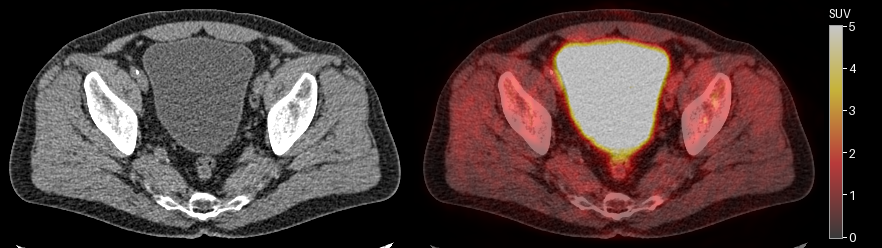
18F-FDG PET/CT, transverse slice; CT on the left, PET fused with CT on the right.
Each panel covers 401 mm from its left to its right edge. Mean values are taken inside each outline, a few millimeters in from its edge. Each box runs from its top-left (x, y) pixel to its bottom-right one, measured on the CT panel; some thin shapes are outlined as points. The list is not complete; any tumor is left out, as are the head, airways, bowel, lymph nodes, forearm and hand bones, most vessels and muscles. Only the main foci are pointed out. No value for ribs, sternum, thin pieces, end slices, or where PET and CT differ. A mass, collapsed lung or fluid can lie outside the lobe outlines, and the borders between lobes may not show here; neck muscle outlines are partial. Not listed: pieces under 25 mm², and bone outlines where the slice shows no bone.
Pelvic level.
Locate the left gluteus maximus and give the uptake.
Outline (369, 157) (375, 164) (376, 176) (367, 186) (306, 196) (255, 221) (246, 221) (242, 216) (248, 205) (267, 196) (296, 174) (339, 164) (355, 164); SUVmean about 0.7.
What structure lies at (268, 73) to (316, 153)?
Left ilium, SUVmean about 1.5.
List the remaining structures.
Right gluteus medius: (35, 85) to (96, 161); SUVmean about 1.1
Left iliopsoas: (263, 54) to (319, 103); SUVmean about 1.2
Urinary bladder: (144, 38) to (253, 150); peak over SUV 5, where the scale ends
Left gluteus medius: (291, 82) to (370, 169); SUVmean about 0.8
Right gluteus minimus: outline (68, 74) (74, 74) (78, 79) (82, 110) (107, 136) (113, 149) (95, 143) (72, 123) (63, 103) (63, 79); SUVmean about 1.1
Right iliopsoas: (80, 57) to (139, 106); SUVmean about 1.0
Left gluteus minimus: outline (326, 74) (341, 80) (335, 115) (318, 138) (300, 146) (300, 139) (319, 116) (322, 80); SUVmean about 1.1
Left external iliac vein: (252, 76) to (264, 95)
Left external iliac artery: (262, 71) to (270, 79)
Sacrum: (157, 193) to (248, 220); SUVmean about 1.0
Right gluteus maximus: (35, 156) to (164, 220); SUVmean about 0.7
Right external iliac vein: (137, 74) to (147, 90)
Right ilium: (85, 73) to (136, 153); SUVmean about 1.5
Right external iliac artery: (129, 67) to (139, 76)